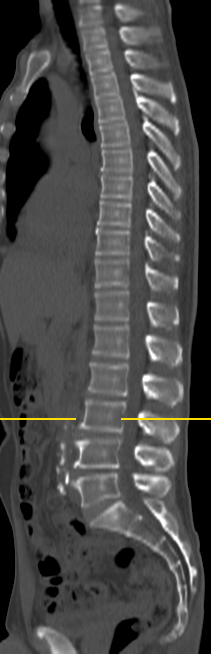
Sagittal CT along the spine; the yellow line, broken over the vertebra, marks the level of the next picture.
The slice is at L3.
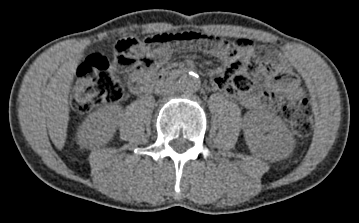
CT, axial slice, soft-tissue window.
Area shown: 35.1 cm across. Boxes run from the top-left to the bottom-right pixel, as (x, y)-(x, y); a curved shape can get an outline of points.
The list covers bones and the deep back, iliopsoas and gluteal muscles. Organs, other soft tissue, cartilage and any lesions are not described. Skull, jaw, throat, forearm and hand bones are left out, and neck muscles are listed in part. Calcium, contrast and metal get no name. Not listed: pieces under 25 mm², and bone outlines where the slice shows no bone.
Structures:
L3 vertebra: outline (171, 99) (196, 102) (206, 119) (201, 146) (206, 148) (207, 155) (199, 152) (195, 158) (184, 162) (179, 190) (176, 190) (176, 164) (169, 155) (159, 155) (156, 160) (149, 153) (134, 152) (136, 148) (156, 143) (159, 136) (157, 116) (160, 108)
Left deep back muscles: (185, 161)-(255, 201)
Right deep back muscles: (97, 158)-(173, 201)
Left psoas: (208, 96)-(238, 147)
Right psoas: (119, 97)-(153, 143)